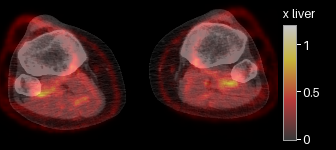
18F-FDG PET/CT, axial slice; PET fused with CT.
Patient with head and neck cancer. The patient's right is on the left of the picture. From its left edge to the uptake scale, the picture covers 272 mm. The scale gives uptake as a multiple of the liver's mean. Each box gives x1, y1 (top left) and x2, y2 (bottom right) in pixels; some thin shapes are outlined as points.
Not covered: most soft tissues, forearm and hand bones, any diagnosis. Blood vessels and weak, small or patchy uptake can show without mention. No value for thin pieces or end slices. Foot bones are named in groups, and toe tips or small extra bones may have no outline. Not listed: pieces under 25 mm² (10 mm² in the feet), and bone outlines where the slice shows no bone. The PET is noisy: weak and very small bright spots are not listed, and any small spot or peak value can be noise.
Knee region.
Outlined structures:
- Left fibula: x1=231 y1=59 x2=255 y2=82; mean uptake 0.2 times the liver's
- Right fibula: x1=15 y1=74 x2=40 y2=96; mean uptake 0.2 times the liver's
- Left tibia: x1=181 y1=22 x2=246 y2=68; mean uptake 0.1 times the liver's
- Right tibia: x1=18 y1=30 x2=85 y2=77; mean uptake 0.1 times the liver's